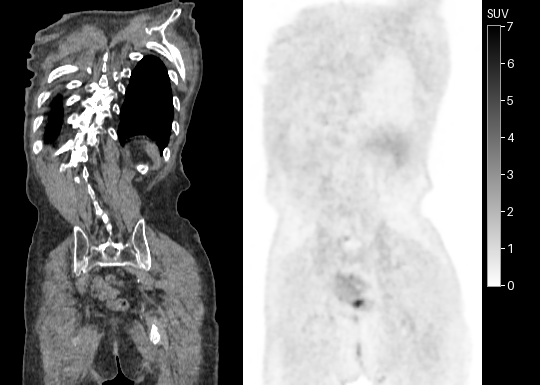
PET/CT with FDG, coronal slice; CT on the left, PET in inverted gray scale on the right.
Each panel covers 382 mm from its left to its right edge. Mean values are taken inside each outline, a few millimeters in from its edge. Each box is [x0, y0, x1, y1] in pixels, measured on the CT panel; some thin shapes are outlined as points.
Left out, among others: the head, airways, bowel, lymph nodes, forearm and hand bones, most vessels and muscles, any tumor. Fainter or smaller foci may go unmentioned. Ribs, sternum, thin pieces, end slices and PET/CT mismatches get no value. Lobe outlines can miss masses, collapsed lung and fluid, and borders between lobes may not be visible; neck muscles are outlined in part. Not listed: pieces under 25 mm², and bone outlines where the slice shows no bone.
The plane lies in the back part of the trunk.
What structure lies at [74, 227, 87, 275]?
Right ilium, SUVmean about 1.4.
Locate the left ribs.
Outline 150,40 154,40 155,44 163,47 169,54 172,61 169,61 162,53 156,52 152,48 148,48 146,46 147,42 and [130, 53, 141, 61] and [122, 69, 130, 76] and [168, 72, 176, 83] and [118, 83, 124, 92] and [173, 97, 179, 110] and [112, 104, 118, 113] and [172, 121, 178, 134] and [109, 128, 116, 138] and [163, 149, 168, 161] and [138, 165, 147, 173].
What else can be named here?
Sacrum: [83, 239, 140, 271]; SUVmean about 1.1
Right lower lobe: [46, 107, 60, 138]
Right deep back muscles: [40, 167, 105, 243] and [79, 47, 102, 82]; SUVmean about 0.9
Left gluteus medius: [148, 230, 159, 256]
Right ribs: [48, 65, 74, 82] and [67, 81, 80, 89] and [38, 93, 47, 106] and [67, 95, 78, 104] and [68, 113, 77, 124] and [34, 118, 41, 131] and [34, 142, 41, 154] and [56, 142, 68, 154]
Left deep back muscles: [89, 141, 138, 240] and [108, 42, 128, 73]; SUVmean about 0.8
Left scapula: outline 176,9 179,13 163,30 163,38 176,47 183,65 184,76 180,75 171,61 169,51 163,45 161,33 152,31 149,34 146,31 165,23
Left ilium: [132, 218, 149, 270]; SUVmean about 1.4
Left lower lobe: [118, 56, 172, 147]; SUVmean about 0.5
Vertebrae (parts of 12 levels): [103, 53, 106, 61] and [102, 63, 105, 73] and [87, 69, 90, 73] and [113, 72, 121, 80] and [98, 76, 107, 87] and [84, 84, 116, 106] and [81, 100, 110, 124] and [76, 118, 104, 145] and [70, 134, 86, 162] and [94, 141, 97, 147] and [61, 151, 74, 170] and [83, 167, 87, 178] and [87, 185, 94, 198] and [94, 202, 100, 213] and [102, 214, 107, 222] and [106, 225, 110, 233]; SUVmean about 1.1
Left gluteus maximus: [130, 234, 200, 384]; SUVmean about 0.9
Left ischium: [150, 325, 159, 344]
Spleen: [146, 144, 157, 157]
Right gluteus maximus: [39, 237, 98, 380]; SUVmean about 0.9
There is increased uptake outside the named organs at [111, 301, 118, 305] (peak SUV 5.6 in this picture).